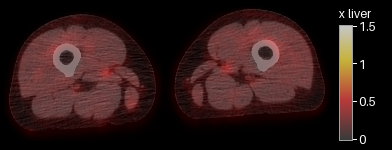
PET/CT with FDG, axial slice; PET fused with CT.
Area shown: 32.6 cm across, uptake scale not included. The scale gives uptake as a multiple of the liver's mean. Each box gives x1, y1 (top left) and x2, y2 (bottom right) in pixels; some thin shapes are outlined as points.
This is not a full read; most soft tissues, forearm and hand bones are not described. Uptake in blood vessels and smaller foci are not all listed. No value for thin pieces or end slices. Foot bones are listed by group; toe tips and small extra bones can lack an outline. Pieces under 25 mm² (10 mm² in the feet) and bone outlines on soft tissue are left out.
Thighs.
| Structure | Location | Uptake |
|---|---|---|
| left femur | x1=251 y1=39 x2=279 y2=71 | mean uptake 0.1 times the liver's |
| right femur | x1=53 y1=43 x2=80 y2=77 | mean uptake 0.1 times the liver's |